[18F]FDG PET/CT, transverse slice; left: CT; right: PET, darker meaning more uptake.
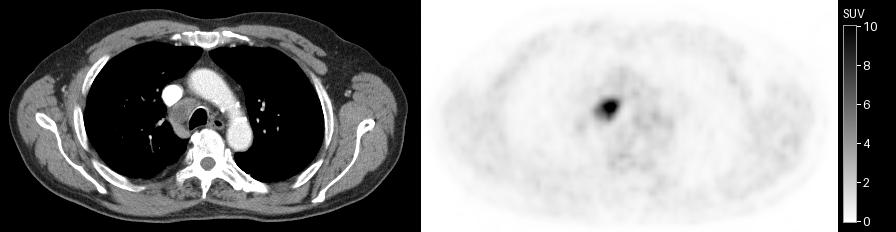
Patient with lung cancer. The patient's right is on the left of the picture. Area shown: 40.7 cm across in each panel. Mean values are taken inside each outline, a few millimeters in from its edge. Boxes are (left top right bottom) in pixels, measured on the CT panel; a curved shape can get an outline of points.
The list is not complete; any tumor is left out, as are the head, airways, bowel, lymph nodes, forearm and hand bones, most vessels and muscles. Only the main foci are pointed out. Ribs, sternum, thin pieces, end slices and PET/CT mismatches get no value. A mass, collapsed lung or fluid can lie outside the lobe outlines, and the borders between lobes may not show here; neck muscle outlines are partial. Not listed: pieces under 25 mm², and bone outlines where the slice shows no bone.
The slice passes through the chest.
Anatomy and uptake:
Lower lobe of the left lung: (235 154 311 180); mean SUV 0.4
Upper lobe of the left lung: (211 46 324 160); mean SUV 0.5
Upper lobe of the right lung: (84 43 200 179); mean SUV 0.5
Aorta: (191 69 251 149); mean SUV 1.5
Left paraspinal muscles: (211 181 242 202); mean SUV 0.9
Right paraspinal muscles: (168 180 199 200); mean SUV 0.8
Left scapula: outline 366,119 371,119 374,124 361,135 354,161 327,188 324,198 314,201 351,162 356,147 358,126
Right scapula: outline 37,113 44,114 54,122 65,155 95,180 104,189 103,192 65,158 55,134 38,123
Sternum: (189 31 223 47)
Vertebrae (parts of two levels): (177 129 240 188) and (201 180 210 196); mean SUV 1.5
Right ribs: (83 58 107 91) and (74 107 87 149) and (183 154 189 163) and outline 94,163 107,167 125,178 132,186 144,188 132,191 115,185 97,170
Left ribs: outline 315,83 322,87 325,96 330,101 331,136 327,145 325,115 and outline 228,150 234,163 244,173 262,184 265,190 243,188 241,181 224,162 and (292 161 321 186)
A focus of increased uptake lies in the chest, right of the midline, at (173 97 199 120); peak above the display maximum of SUV 10.